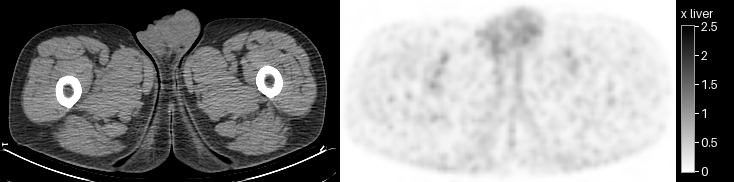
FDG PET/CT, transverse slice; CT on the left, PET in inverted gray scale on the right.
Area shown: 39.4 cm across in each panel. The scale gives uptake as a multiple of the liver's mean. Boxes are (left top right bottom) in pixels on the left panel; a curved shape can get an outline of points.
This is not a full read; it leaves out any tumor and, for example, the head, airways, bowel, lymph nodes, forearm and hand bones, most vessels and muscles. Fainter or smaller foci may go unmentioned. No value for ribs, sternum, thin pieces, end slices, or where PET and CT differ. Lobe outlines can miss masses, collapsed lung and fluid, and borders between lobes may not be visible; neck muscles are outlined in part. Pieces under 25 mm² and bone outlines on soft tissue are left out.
Level of the upper thighs, below the pelvic bones.
Outlined structures:
- Left gluteus maximus: (235 112 284 150); mean uptake 0.2 times the liver's
- Right gluteus maximus: (59 119 120 153); mean uptake 0.2 times the liver's
- Left femur: (256 66 282 98); mean uptake 0.2 times the liver's
- Right femur: (55 75 81 108); mean uptake 0.2 times the liver's